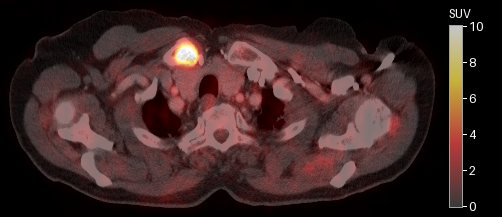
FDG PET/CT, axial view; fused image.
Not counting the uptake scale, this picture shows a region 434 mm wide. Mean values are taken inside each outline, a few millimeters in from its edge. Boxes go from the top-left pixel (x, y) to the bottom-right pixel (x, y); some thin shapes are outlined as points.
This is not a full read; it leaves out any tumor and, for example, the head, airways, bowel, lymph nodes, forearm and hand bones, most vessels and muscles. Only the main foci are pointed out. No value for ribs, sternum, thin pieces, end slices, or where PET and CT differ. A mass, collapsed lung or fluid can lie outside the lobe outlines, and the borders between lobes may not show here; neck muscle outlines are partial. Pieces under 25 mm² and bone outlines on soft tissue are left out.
Lower neck and top of the chest.
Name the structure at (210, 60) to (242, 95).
Left lobe of the thyroid, mean SUV 1.7.
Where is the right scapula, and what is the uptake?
Outline (79, 113) (87, 116) (89, 127) (95, 133) (111, 142) (109, 150) (100, 150) (94, 157) (96, 168) (110, 181) (107, 185) (98, 184) (82, 167) (84, 145) (63, 138) (58, 132) (60, 125) (69, 124); mean SUV 1.3.
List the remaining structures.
Right clavicle: (161, 38) to (202, 65); no mean, as the focus overlaps it
Right lobe of the thyroid: (176, 64) to (209, 100); mean SUV 1.9
Left clavicle: (225, 42) to (275, 68); mean SUV 1.6
Upper lobe of the left lung: (258, 90) to (282, 126)
Left humerus: (353, 98) to (391, 141); mean SUV 0.7
Right humerus: (53, 101) to (79, 127)
Right paraspinal muscles: (184, 147) to (217, 171); mean SUV 1.2
Right ribs: (135, 68) to (158, 102) and (178, 121) to (203, 148) and (134, 129) to (163, 148)
Left scapula: (317, 122) to (373, 152) and (331, 160) to (355, 186); mean SUV 1.1
Upper lobe of the right lung: (143, 97) to (179, 137)
Left paraspinal muscles: (229, 146) to (257, 170); mean SUV 0.8
Vertebrae (parts of two levels): (203, 104) to (233, 119) and outline (229, 112) (233, 114) (237, 131) (253, 138) (256, 143) (235, 142) (225, 150) (208, 143) (190, 153) (183, 150) (186, 144) (206, 133) (208, 121) (219, 120); mean SUV 1.6
Left ribs: (274, 86) to (292, 99) and (239, 116) to (248, 128) and (281, 121) to (304, 139)
A focus of increased uptake lies at the edge of the right clavicle, at (172, 40) to (200, 70); peak above the display maximum of SUV 10.